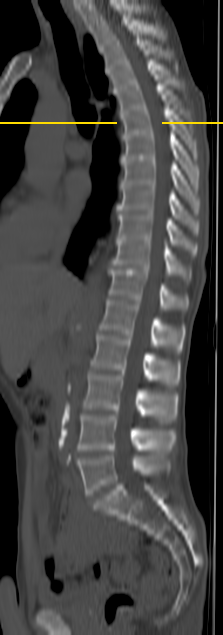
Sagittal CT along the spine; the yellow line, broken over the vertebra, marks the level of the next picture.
The line runs through the body of T6.
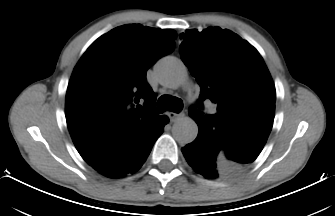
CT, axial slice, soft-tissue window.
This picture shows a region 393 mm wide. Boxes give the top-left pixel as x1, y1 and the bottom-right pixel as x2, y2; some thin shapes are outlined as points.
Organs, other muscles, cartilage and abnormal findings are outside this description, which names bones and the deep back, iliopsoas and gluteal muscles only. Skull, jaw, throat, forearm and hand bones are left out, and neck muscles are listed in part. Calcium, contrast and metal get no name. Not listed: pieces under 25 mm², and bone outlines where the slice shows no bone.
[{"structure": "T6 vertebra", "location": "x1=152 y1=135 x2=177 y2=163 and x1=149 y1=170 x2=180 y2=186"}, {"structure": "left 3rd rib", "location": "x1=246 y1=37 x2=264 y2=56"}, {"structure": "left 4th rib", "location": "x1=275 y1=79 x2=283 y2=98"}, {"structure": "left 5th rib", "location": "x1=273 y1=113 x2=282 y2=130"}, {"structure": "left 6th rib", "location": "x1=253 y1=145 x2=271 y2=170"}, {"structure": "right 3rd rib", "location": "x1=81 y1=30 x2=104 y2=53"}, {"structure": "right 4th rib", "location": "x1=59 y1=78 x2=67 y2=94"}, {"structure": "right 5th rib", "location": "x1=56 y1=110 x2=65 y2=130"}, {"structure": "right 6th rib", "location": "x1=67 y1=145 x2=83 y2=168"}, {"structure": "sternum", "location": "x1=157 y1=17 x2=187 y2=28"}, {"structure": "left scapula", "location": "outline 302,121 307,124 307,127 302,135 296,137 292,141 288,151 283,157 275,162 259,177 258,176 260,172 264,168 267,167 273,161 280,158 287,151 297,131 298,126"}, {"structure": "right scapula", "location": "outline 33,126 38,128 50,151 69,166 78,169 84,177 57,160 42,141 34,139 28,131 28,128"}, {"structure": "left deep back muscles", "location": "x1=168 y1=178 x2=197 y2=196"}, {"structure": "right deep back muscles", "location": "x1=132 y1=177 x2=158 y2=194"}]